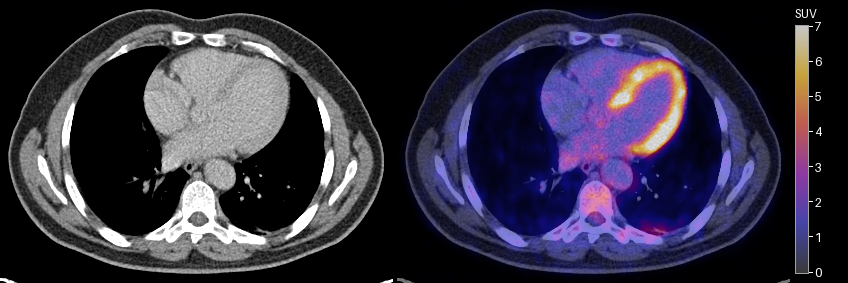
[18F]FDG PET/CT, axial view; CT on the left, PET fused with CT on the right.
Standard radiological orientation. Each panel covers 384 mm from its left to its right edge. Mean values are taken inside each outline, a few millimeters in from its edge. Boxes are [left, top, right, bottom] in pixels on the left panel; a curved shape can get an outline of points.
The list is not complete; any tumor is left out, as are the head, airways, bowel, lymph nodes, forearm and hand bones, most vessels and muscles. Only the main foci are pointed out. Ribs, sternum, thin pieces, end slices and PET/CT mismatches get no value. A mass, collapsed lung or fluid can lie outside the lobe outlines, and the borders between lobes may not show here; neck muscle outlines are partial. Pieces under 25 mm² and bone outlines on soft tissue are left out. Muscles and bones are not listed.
The slice passes through the chest.
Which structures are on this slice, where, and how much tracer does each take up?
Left lower lobe [219, 141, 323, 233]: SUVmean 0.9. Right lower lobe [79, 151, 187, 234]: SUVmean 0.9. Right middle lobe, [70, 47, 167, 179], SUVmean 0.5. Left upper lobe [261, 75, 323, 154]: SUVmean 0.5. Myocardium outline 255,60 271,61 283,72 288,83 288,105 275,136 258,150 245,153 236,146 260,137 275,117 279,97 275,75 267,68 256,68 240,81 229,99 220,103 205,101 228,75: SUVmean 6.5. Left atrium [167, 121, 235, 159]: SUVmean 2.1. Right atrium, [144, 72, 191, 134], SUVmean 1.4. Left ventricle, [204, 69, 278, 145], SUVmean 2.3. The right ventricle is at [173, 49, 255, 103], SUVmean 1.7. Aorta, [205, 160, 235, 190], SUVmean 1.8.